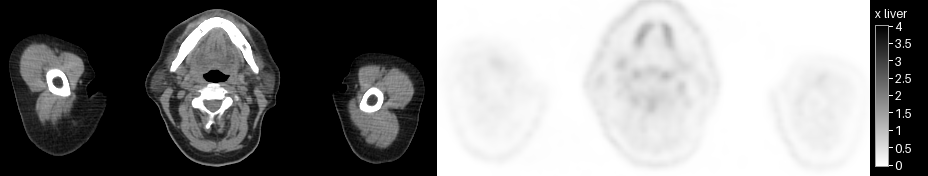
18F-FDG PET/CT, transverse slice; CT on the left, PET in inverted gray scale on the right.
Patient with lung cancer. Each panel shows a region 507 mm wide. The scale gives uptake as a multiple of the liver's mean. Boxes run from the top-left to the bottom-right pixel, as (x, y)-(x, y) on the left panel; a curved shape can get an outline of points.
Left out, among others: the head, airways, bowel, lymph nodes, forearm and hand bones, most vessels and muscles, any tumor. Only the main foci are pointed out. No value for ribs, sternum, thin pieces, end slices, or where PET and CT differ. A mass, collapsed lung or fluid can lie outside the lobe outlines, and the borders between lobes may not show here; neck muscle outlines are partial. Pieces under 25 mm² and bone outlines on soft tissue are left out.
Level of the upper cervical spine.
Left humerus, (360, 87)-(383, 112), mean uptake 0.2 times the liver's. Right humerus, (47, 69)-(69, 95), mean uptake 0.2 times the liver's. Cervical vertebrae (parts of two levels) at (207, 84)-(219, 96) and (192, 89)-(227, 106) and (223, 98)-(231, 107) and (198, 105)-(226, 118) and (206, 121)-(211, 127).